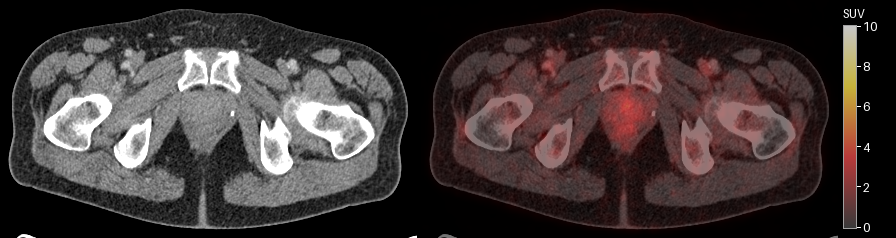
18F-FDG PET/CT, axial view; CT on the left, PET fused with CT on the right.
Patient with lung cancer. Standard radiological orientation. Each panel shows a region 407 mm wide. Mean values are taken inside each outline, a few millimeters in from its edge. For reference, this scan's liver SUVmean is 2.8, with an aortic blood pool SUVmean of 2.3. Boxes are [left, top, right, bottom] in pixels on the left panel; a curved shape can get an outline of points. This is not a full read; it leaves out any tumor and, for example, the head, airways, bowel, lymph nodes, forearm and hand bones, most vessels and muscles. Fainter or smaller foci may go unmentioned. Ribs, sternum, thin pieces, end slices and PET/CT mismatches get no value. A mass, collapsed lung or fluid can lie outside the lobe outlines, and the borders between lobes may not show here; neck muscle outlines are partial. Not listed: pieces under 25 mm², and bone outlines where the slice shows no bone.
Pelvis.
[{"structure": "left femoral vein", "location": "[279, 60, 286, 70]"}, {"structure": "right femoral vein", "location": "[134, 54, 141, 62]"}, {"structure": "left gluteus maximus", "location": "[225, 157, 374, 206]", "uptake": "SUVmean 0.5"}, {"structure": "right gluteus maximus", "location": "[41, 148, 181, 199]", "uptake": "SUVmean 0.6"}, {"structure": "left iliopsoas", "location": "[304, 70, 337, 99]", "uptake": "SUVmean 0.9"}, {"structure": "right iliopsoas", "location": "[85, 62, 115, 87]", "uptake": "SUVmean 0.9"}, {"structure": "left ischium", "location": "[261, 120, 292, 173]", "uptake": "SUVmean 1.2"}, {"structure": "left pubic bone", "location": "[210, 51, 240, 92]", "uptake": "SUVmean 1.4"}, {"structure": "right ischium", "location": "[114, 119, 150, 167]", "uptake": "SUVmean 1.2"}, {"structure": "right pubic bone", "location": "[178, 50, 206, 90]", "uptake": "SUVmean 1.5"}, {"structure": "left femur", "location": "[295, 101, 374, 158]", "uptake": "SUVmean 0.8"}, {"structure": "right femur", "location": "[44, 94, 111, 150]", "uptake": "SUVmean 0.8"}]